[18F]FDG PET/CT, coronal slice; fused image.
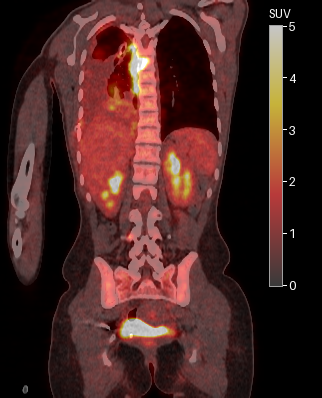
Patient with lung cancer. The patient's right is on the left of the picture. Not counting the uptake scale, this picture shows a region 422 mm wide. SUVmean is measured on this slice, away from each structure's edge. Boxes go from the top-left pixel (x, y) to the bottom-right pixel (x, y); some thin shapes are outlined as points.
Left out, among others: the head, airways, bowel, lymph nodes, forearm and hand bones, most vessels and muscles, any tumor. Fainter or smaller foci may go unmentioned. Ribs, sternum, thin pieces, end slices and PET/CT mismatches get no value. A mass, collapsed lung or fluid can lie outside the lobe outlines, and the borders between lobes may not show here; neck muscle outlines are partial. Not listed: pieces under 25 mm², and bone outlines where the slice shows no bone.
The plane lies in the back part of the trunk.
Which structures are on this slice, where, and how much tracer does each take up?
The left kidney is at outline (169, 143) (183, 152) (189, 169) (190, 181) (187, 173) (183, 170) (182, 160) (176, 153) (170, 158) (172, 177) (169, 174) (166, 166) (166, 145) and (169, 182) to (190, 204), mean SUV 2.3. The right kidney is at (96, 167) to (127, 213), mean SUV 2.6. Liver, (81, 122) to (130, 200), mean SUV 1.7. Lower lobe of the left lung (157, 41) to (217, 140): mean SUV 0.5. Lower lobe of the right lung at (106, 51) to (133, 95) and (91, 53) to (97, 59) and (132, 94) to (136, 100). The middle lobe of the right lung is at (132, 101) to (136, 108) and (108, 94) to (112, 97). Upper lobe of the left lung, (159, 17) to (207, 61), mean SUV 0.3. The upper lobe of the right lung is at (93, 28) to (128, 61) and (121, 45) to (125, 52), mean SUV 0.9. The spleen is at (171, 130) to (215, 170), mean SUV 1.6. The left paraspinal muscles are at (144, 2) to (159, 23) and (164, 242) to (170, 247), mean SUV 0.5. Right paraspinal muscles, (124, 8) to (139, 25), mean SUV 0.7. Left gluteus maximus, (183, 285) to (228, 395), mean SUV 0.5. Right gluteus maximus, (70, 291) to (122, 397), mean SUV 0.5. The left gluteus medius is at (189, 259) to (205, 299), mean SUV 0.6. Right gluteus medius, (86, 265) to (100, 313), mean SUV 0.6. The left psoas muscle is at (159, 175) to (165, 207). The right psoas muscle is at (122, 175) to (131, 213) and (122, 218) to (123, 224), mean SUV 0.6. Left iliac bone, (176, 252) to (197, 305), mean SUV 1.6. Left ischium: (189, 349) to (195, 363). Right iliac bone (93, 257) to (117, 307): mean SUV 1.7. Right ischium: (102, 349) to (110, 365). Right pelvic bone: (109, 334) to (114, 343). Sacrum (113, 265) to (176, 301): mean SUV 1.6. The left clavicle is at (198, 0) to (213, 7). The right humerus is at (11, 143) to (33, 209), mean SUV 0.3. The left scapula is at outline (202, 11) (205, 15) (215, 15) (224, 39) (223, 52) (219, 52) (212, 26) (201, 18) and (219, 0) to (231, 3), mean SUV 0.8. Right scapula outline (96, 11) (97, 14) (94, 20) (84, 23) (76, 34) (73, 65) (68, 65) (67, 58) (73, 52) (74, 36) (79, 27) (79, 24) (74, 22) (75, 15) (79, 15) (81, 19) (86, 19): mean SUV 0.7. Vertebrae (parts of 17 levels), (137, 4) to (141, 8) and (140, 13) to (143, 20) and (138, 21) to (150, 29) and (130, 26) to (143, 37) and (147, 26) to (158, 35) and (135, 38) to (153, 55) and (137, 56) to (153, 68) and (137, 69) to (154, 82) and (138, 83) to (155, 97) and (139, 98) to (156, 110) and (137, 113) to (158, 125) and (135, 128) to (160, 142) and (134, 145) to (159, 162) and (132, 163) to (158, 181) and (133, 186) to (156, 198) and (148, 207) to (161, 236) and (129, 210) to (140, 236) and outline (133, 227) (134, 237) (137, 240) (146, 235) (150, 240) (153, 236) (153, 229) (156, 227) (162, 239) (159, 237) (154, 238) (155, 249) (153, 254) (149, 251) (145, 241) (142, 242) (140, 251) (135, 254) (134, 240) (127, 241) (121, 237) (129, 235) and (166, 235) to (169, 237) and (147, 246) to (162, 267) and (129, 248) to (143, 267), mean SUV 1.8. The right ribs are at outline (110, 15) (114, 17) (113, 20) (102, 23) (88, 38) (91, 30) (95, 27) (96, 24) (102, 21) (103, 19) (106, 19) and (121, 24) to (128, 33) and (133, 39) to (135, 46) and (80, 51) to (85, 63) and (79, 71) to (82, 83) and (79, 90) to (81, 100) and (79, 107) to (81, 117) and (77, 126) to (79, 140) and (77, 150) to (79, 160) and (79, 175) to (82, 183) and (86, 193) to (90, 200). Left ribs at outline (171, 9) (176, 9) (177, 11) (181, 11) (182, 13) (187, 15) (190, 19) (192, 19) (194, 23) (197, 24) (198, 29) (196, 29) (193, 24) (188, 22) (185, 18) (182, 18) (178, 14) (173, 14) (172, 12) (170, 12) and (159, 21) to (167, 27) and (153, 38) to (156, 46) and (202, 39) to (209, 53) and (210, 62) to (214, 72) and (213, 81) to (215, 91) and (213, 98) to (217, 110) and (216, 118) to (219, 130) and (218, 143) to (220, 155) and (215, 169) to (217, 177) and (207, 188) to (211, 196).
Increased uptake in or close to the left kidney lies at (169, 154) to (178, 174), (174, 176) to (178, 183) and (184, 175) to (187, 185); highest among them: peak above the display maximum of SUV 5. Increased uptake in or close to the right kidney lies at (104, 193) to (106, 196) and (109, 175) to (120, 192); brightest of these: peak above the display maximum of SUV 5.
An area of increased uptake lies in the chest, right of the midline, next to the lower lobe of the right lung and the spine, covering (126, 43) to (147, 97); peak above the display maximum of SUV 5. A focus of increased uptake lies in the chest, right of the midline, at (109, 105) to (114, 110); SUV up to 3.3 here. There is a focus of increased uptake in the chest, right of the midline (SUV up to 2.9 here), at (115, 98) to (121, 104). There is a focus of increased uptake at the edge of the lower lobe of the right lung (SUV up to 2.8 here), at (110, 88) to (115, 93).
There is also increased uptake at (121, 319) to (167, 335) (peak above the display maximum of SUV 5).